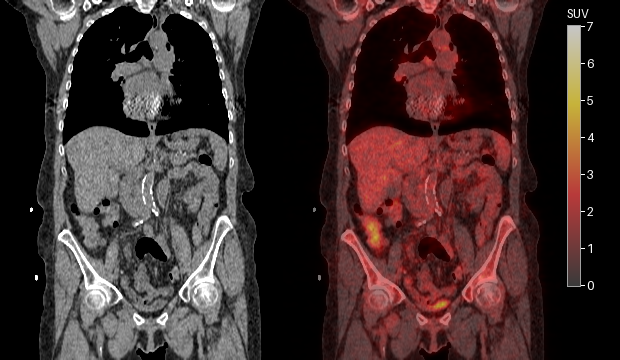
18F-FDG PET/CT, coronal reformat; CT on the left, PET fused with CT on the right.
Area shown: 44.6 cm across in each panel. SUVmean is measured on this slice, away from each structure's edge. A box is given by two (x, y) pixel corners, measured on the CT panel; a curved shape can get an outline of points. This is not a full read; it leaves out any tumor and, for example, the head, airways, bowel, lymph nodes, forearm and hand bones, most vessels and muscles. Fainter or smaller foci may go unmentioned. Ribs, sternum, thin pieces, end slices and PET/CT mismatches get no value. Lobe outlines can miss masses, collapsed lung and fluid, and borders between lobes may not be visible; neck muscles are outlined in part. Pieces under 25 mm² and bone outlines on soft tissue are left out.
The plane lies in the middle of the trunk.
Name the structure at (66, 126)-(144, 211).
Liver, SUVmean 2.1.
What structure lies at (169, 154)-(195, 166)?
Pancreas, SUVmean 1.7, below the liver.
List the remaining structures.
Aorta: (142, 171)-(153, 209) and (150, 32)-(166, 46); SUVmean 1.7, below the liver
Left upper lobe: (162, 15)-(217, 89); SUVmean 0.4, well below the liver
Right ribs: (102, 9)-(113, 16) and (87, 21)-(93, 27) and (78, 34)-(81, 40) and (73, 49)-(77, 55) and (68, 66)-(72, 72) and (66, 81)-(70, 89) and (63, 99)-(67, 108) and (59, 122)-(62, 128) and (59, 144)-(62, 155) and (61, 167)-(65, 173)
Right scapula: (60, 7)-(75, 20) and (83, 0)-(89, 8)
Right lower lobe: (63, 81)-(148, 141); SUVmean 0.3, well below the liver
Urinary bladder: (134, 298)-(165, 310); peak SUV 4.9 in this picture
Left adrenal gland: (163, 150)-(164, 155)
Left ribs: (181, 11)-(190, 18) and (198, 22)-(206, 29) and (209, 34)-(213, 38) and (212, 43)-(217, 50) and (216, 56)-(220, 61) and (219, 69)-(223, 80) and (222, 88)-(225, 98) and (228, 111)-(232, 119) and (228, 131)-(232, 141) and (230, 157)-(232, 166)
Right pubic bone: (132, 313)-(143, 325)
Left scapula: (200, 0)-(204, 1)
Right iliac vein: (112, 270)-(117, 278)
Right iliac artery: (115, 262)-(117, 267)
Right iliopsoas: (81, 242)-(117, 280) and (81, 309)-(95, 325); SUVmean 0.9
Right middle lobe: outline (109, 73) (110, 80) (117, 82) (117, 85) (112, 85) (111, 83) (98, 80) (80, 81) (91, 79) (92, 77) (100, 77) (101, 75) (108, 75) and (71, 82)-(77, 83)
Inferior vena cava: (134, 182)-(144, 209) and (130, 139)-(136, 149) and (139, 116)-(142, 119)
Stomach: (164, 131)-(199, 149); SUVmean 1.4, below the liver
Right atrium: (125, 101)-(139, 115)
Left common iliac artery: (151, 206)-(158, 215)
Left gluteus minimus: (216, 247)-(229, 290); SUVmean 0.9
Right clavicle: (92, 0)-(100, 3)
Left humerus: (211, 0)-(234, 10); SUVmean 0.7
Left iliopsoas: (172, 225)-(213, 273) and (206, 300)-(219, 323); SUVmean 1.0
Spleen: outline (188, 127) (205, 127) (223, 139) (227, 151) (225, 152) (225, 166) (222, 170) (218, 170) (214, 166) (214, 150) (211, 147) (209, 135) (186, 132); SUVmean 1.8, similar to the liver
Right upper lobe: (71, 7)-(152, 81); SUVmean 0.4, well below the liver
Left gluteus medius: (224, 231)-(241, 284); SUVmean 0.8
Right humerus: (51, 0)-(73, 16); SUVmean 0.8
Left atrium: (125, 73)-(167, 111); SUVmean 1.5, below the liver
Left iliac vein: (179, 266)-(185, 273)
Left lower lobe: (155, 71)-(227, 140); SUVmean 0.4, well below the liver
Right common iliac artery: (132, 216)-(146, 224) and (146, 208)-(149, 213)
Vertebrae (parts of two levels): (125, 0)-(131, 1) and (136, 0)-(156, 8) and (141, 9)-(150, 12); SUVmean 2.1
Right gluteus minimus: (66, 247)-(79, 288); SUVmean 0.8
Right gluteus medius: (56, 253)-(68, 284); SUVmean 0.8
Right femur: (85, 291)-(104, 308); SUVmean 1.5
Left ilium and acetabulum: outline (220, 216) (227, 216) (232, 228) (225, 232) (216, 249) (215, 260) (211, 268) (213, 282) (211, 284) (203, 282) (195, 290) (193, 288) (189, 292) (188, 301) (183, 301) (179, 297) (179, 289) (207, 254) (214, 239) (216, 221); SUVmean 2.1
Left iliac artery: (176, 251)-(180, 260)
Left femur: (192, 283)-(216, 305); SUVmean 1.4
Gallbladder: (107, 186)-(116, 196)
Left pubic bone: (156, 313)-(166, 325)
Left clavicle: (185, 0)-(191, 5)
Pulmonary artery: (116, 64)-(139, 76) and (154, 52)-(167, 66); SUVmean 1.5, below the liver
Right ilium and acetabulum: outline (63, 229) (68, 229) (72, 234) (72, 239) (95, 273) (117, 289) (121, 296) (117, 303) (110, 305) (104, 299) (105, 295) (102, 295) (99, 291) (85, 288) (84, 274) (78, 259) (71, 247) (57, 237); SUVmean 2.0
Increased uptake in or close to the urinary bladder lies at (153, 302)-(161, 306); peak SUV 4.9 in this picture.
There is also increased uptake at (90, 234)-(94, 239) (peak SUV 4.6 in this picture), outside the named organs.